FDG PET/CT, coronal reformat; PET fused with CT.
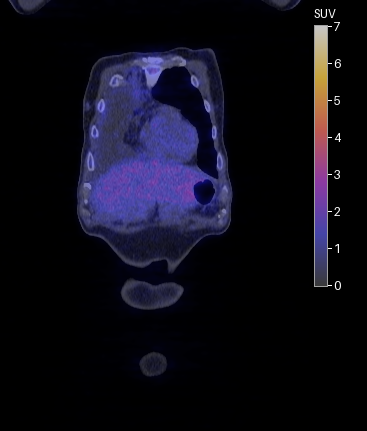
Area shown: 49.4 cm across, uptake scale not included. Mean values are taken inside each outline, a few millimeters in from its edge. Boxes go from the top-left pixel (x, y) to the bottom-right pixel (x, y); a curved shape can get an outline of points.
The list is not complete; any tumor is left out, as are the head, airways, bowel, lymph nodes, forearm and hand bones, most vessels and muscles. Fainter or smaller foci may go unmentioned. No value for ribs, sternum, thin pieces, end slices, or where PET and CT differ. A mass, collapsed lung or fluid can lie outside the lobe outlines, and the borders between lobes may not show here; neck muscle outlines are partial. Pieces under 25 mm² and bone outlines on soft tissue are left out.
The plane lies in the front part of the trunk.
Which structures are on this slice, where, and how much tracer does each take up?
The liver is at (91, 157) to (205, 224), mean SUV 1.6. The lower lobe of the left lung is at (208, 169) to (216, 175). The upper lobe of the left lung is at outline (173, 67) (185, 69) (189, 77) (189, 83) (198, 92) (210, 122) (210, 138) (215, 152) (215, 164) (210, 170) (203, 170) (198, 164) (197, 150) (200, 139) (194, 124) (183, 115) (180, 108) (174, 104) (162, 102) (153, 95) (153, 88) (157, 85) (161, 73), mean SUV 0.3. The stomach with its contents is at (192, 178) to (215, 203), mean SUV 0.7. Heart muscle: (176, 124) to (198, 155). Left ventricle: (185, 133) to (191, 147). Right ventricle, (141, 107) to (189, 160), mean SUV 1.1. Sternum: (142, 58) to (163, 85). Right ribs: (110, 75) to (121, 85) and (98, 99) to (103, 111) and (91, 126) to (97, 136) and (87, 152) to (93, 170). Left ribs: (180, 58) to (184, 65) and (191, 77) to (197, 87) and (204, 101) to (208, 111) and (211, 127) to (215, 138) and (217, 154) to (222, 168).